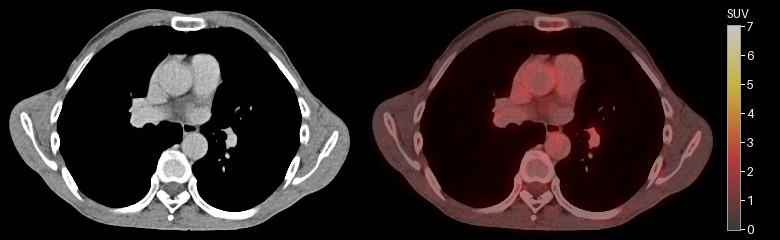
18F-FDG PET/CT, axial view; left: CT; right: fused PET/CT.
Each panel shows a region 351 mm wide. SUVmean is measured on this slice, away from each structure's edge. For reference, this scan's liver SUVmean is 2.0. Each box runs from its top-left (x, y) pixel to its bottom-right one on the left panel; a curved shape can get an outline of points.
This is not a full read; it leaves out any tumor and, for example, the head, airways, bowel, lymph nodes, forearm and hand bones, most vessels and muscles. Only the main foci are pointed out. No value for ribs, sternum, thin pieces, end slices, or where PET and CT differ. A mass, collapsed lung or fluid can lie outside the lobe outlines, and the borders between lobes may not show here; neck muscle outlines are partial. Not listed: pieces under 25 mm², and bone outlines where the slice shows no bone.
Thoracic level.
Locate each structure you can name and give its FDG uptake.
On this slice:
Left lower lobe: (192, 124) to (299, 211); SUVmean 0.4, well below the liver
Right lower lobe: (69, 122) to (181, 206); SUVmean 0.4, well below the liver
Left upper lobe: (174, 28) to (301, 134); SUVmean 0.3, well below the liver
Right upper lobe: (57, 27) to (182, 169); SUVmean 0.3, well below the liver
Aorta: (158, 64) to (191, 95) and (182, 133) to (207, 160); SUVmean 1.5, below the liver
Pulmonary artery: (191, 55) to (221, 97) and (134, 109) to (168, 124) and (228, 135) to (236, 146); SUVmean 1.4, below the liver
Left deep back muscles: (178, 205) to (210, 225); SUVmean 0.8
Right deep back muscles: (142, 202) to (167, 221); SUVmean 0.8
Left scapula: outline (334, 132) (337, 133) (337, 138) (330, 151) (319, 161) (309, 175) (298, 182) (294, 182) (296, 177) (307, 174) (315, 166) (320, 153)
Right scapula: outline (22, 113) (26, 114) (31, 122) (37, 146) (47, 158) (55, 163) (55, 168) (51, 167) (37, 150) (22, 124)
Sternum: (171, 16) to (204, 29)
Vertebrae (parts of two levels): outline (163, 155) (165, 155) (164, 174) (168, 178) (169, 176) (181, 178) (186, 171) (185, 161) (190, 167) (190, 178) (185, 181) (158, 180) (155, 177) (155, 172) (158, 161) and (158, 190) to (167, 195) and (157, 193) to (188, 211)
Right ribs: (66, 56) to (90, 89) and (51, 102) to (60, 121) and (51, 133) to (59, 154) and (63, 169) to (82, 200) and outline (153, 177) (157, 181) (157, 190) (154, 196) (138, 211) (128, 212) (125, 209) (140, 201) (148, 193)
Left ribs: (271, 55) to (298, 89) and (299, 99) to (308, 117) and (300, 125) to (308, 143) and (283, 158) to (298, 188) and outline (193, 178) (199, 196) (210, 206) (223, 212) (253, 212) (247, 217) (219, 217) (210, 214) (197, 204) (189, 192) (188, 184)